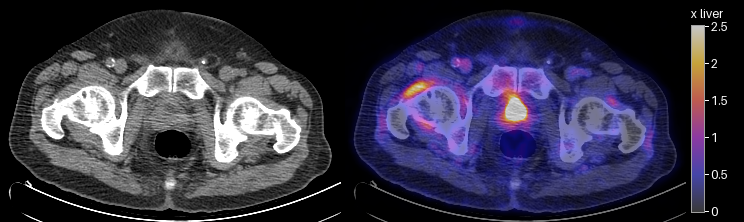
PET/CT with FDG, axial slice; left: CT; right: fused PET/CT.
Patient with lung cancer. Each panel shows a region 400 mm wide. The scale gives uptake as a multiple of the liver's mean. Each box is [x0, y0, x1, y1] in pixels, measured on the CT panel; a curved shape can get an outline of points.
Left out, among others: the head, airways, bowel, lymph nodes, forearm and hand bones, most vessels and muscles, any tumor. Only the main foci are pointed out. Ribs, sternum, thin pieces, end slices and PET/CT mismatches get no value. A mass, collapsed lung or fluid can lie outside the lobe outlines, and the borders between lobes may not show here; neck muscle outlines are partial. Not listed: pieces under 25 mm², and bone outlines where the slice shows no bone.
Pelvis.
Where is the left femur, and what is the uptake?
At [226, 96, 300, 152]; mean uptake 0.2 times the liver's.
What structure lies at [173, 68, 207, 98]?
Left pubic bone, mean uptake 0.6 times the liver's.
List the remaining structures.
Right femoral artery: [106, 58, 114, 67]
Left femoral artery: [234, 69, 245, 75]
Right gluteus maximus: outline 36,136 53,145 85,153 129,173 142,181 147,186 147,191 142,194 126,192 88,174 61,166 37,147; mean uptake 0.3 times the liver's
Left iliopsoas: [238, 75, 273, 103]; mean uptake 0.3 times the liver's
Left femoral vein: [219, 67, 233, 80]
Right iliopsoas: [79, 63, 109, 81]; mean uptake 0.4 times the liver's
Right femur: [41, 85, 115, 138]; mean uptake 0.3 times the liver's
Right acetabulum and ischium: [91, 92, 126, 154]; mean uptake 0.6 times the liver's
Right pubic bone: [131, 65, 171, 96]; mean uptake 0.9 times the liver's
Left acetabulum and ischium: [213, 107, 245, 162]; mean uptake 0.4 times the liver's
Right femoral vein: [115, 60, 126, 72]
Coccyx or lowest sacrum: [166, 181, 173, 187]
Left gluteus maximus: [189, 152, 303, 196]; mean uptake 0.3 times the liver's
There is increased uptake at [160, 96, 181, 120] and [62, 83, 79, 93] (highest among them: peak over 2.5 x liver, where the scale ends).